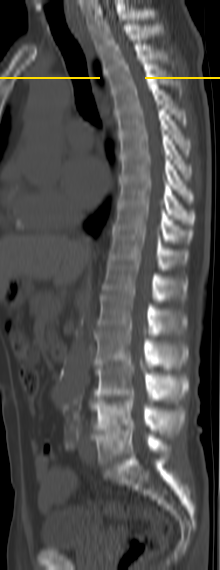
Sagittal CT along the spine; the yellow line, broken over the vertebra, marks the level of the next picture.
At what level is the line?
The line runs through the body of T4.
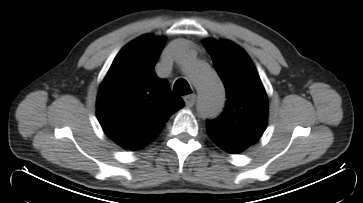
Transverse CT slice, soft-tissue window.
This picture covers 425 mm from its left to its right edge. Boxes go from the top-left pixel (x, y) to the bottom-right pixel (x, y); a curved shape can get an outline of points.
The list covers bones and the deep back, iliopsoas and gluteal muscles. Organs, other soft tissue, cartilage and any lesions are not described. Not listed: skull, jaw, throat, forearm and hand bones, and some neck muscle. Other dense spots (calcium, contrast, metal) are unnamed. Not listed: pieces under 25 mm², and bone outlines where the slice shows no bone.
| Structure | Location |
|---|---|
| T4 | (172, 110) to (197, 135) and outline (168, 142) (185, 145) (196, 142) (200, 147) (194, 149) (185, 157) (179, 170) (178, 154) (167, 145) |
| part of T5 | (169, 139) to (178, 142) |
| left rib 2 | (258, 68) to (272, 94) |
| left rib 3 | (261, 127) to (272, 145) |
| left rib 4 | (230, 155) to (249, 165) |
| right rib 2 | (98, 50) to (116, 81) |
| right rib 3 | (91, 117) to (102, 138) |
| right rib 4 | (115, 152) to (133, 162) |
| sternum | (168, 19) to (205, 34) |
| left scapula | outline (297, 126) (308, 127) (308, 134) (296, 136) (286, 150) (268, 164) (265, 170) (267, 178) (249, 176) (236, 181) (241, 172) (258, 167) (280, 153) (288, 145) |
| right scapula | outline (63, 127) (71, 130) (75, 142) (86, 154) (101, 162) (122, 167) (130, 176) (111, 174) (97, 177) (100, 170) (98, 165) (82, 153) (70, 138) (55, 135) (55, 130) |
| left paraspinal muscles | (186, 151) to (210, 174) |
| right paraspinal muscles | (153, 150) to (177, 174) |